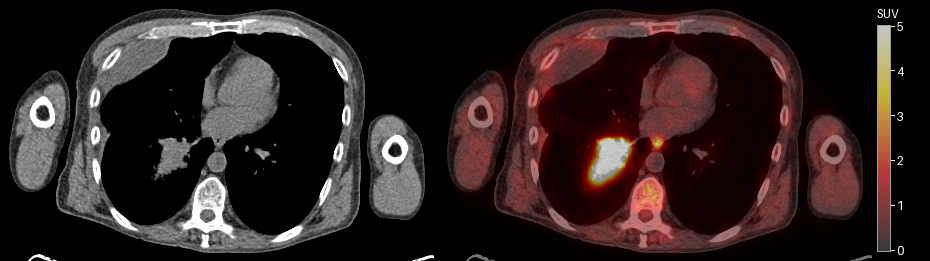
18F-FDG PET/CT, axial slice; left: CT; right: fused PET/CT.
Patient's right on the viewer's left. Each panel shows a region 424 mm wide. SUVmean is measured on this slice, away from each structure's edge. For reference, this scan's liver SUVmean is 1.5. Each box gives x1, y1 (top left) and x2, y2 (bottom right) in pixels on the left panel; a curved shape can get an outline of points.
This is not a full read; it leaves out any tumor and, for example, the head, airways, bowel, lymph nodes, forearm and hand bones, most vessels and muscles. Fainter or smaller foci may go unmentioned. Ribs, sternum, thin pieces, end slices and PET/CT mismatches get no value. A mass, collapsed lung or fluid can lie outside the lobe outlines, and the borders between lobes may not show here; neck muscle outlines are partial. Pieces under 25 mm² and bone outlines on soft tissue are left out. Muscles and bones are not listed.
The slice passes through the chest.
Outlined structures:
Left lower lobe: x1=224 y1=128 x2=337 y2=233; SUVmean 0.3, well below the liver
Right lower lobe: x1=101 y1=131 x2=213 y2=223; SUVmean 0.4, well below the liver
Right middle lobe: x1=101 y1=64 x2=211 y2=136; SUVmean 0.4, well below the liver
Left upper lobe: x1=237 y1=33 x2=342 y2=136; SUVmean 0.2, well below the liver
Right upper lobe: outline 221,33 234,35 227,52 213,66 211,63 197,64 183,78 143,87 115,99 106,110 101,107 115,87 130,82 167,56 172,40 181,37 205,39; SUVmean 0.3, well below the liver
Myocardium: x1=249 y1=85 x2=279 y2=119; SUVmean 0.7, below the liver
Left atrium: x1=203 y1=107 x2=256 y2=138; SUVmean 0.8, below the liver
Right atrium: x1=198 y1=71 x2=216 y2=107; SUVmean 0.7, below the liver
Left ventricle: x1=241 y1=90 x2=253 y2=109
Right ventricle: x1=234 y1=54 x2=274 y2=86; SUVmean 0.7, below the liver
Aorta: x1=218 y1=79 x2=240 y2=103 and x1=208 y1=151 x2=227 y2=172; SUVmean 0.7, below the liver
There is a focus of increased uptake in the right lung field, in or next to the right lower lobe (peak above SUV 5, the top of the scale), at x1=150 y1=137 x2=193 y2=185. There is a focus of increased uptake in the chest, near the midline, next to the left lower lobe and the left atrium (peak SUV 4.1 in this picture), at x1=215 y1=141 x2=224 y2=146.